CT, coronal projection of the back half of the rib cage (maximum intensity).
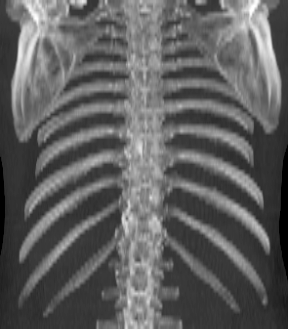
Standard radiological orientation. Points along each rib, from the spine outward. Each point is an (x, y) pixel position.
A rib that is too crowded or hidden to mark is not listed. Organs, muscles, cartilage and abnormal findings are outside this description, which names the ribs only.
Right 1st rib: (113, 7) (93, 13)
Right 2nd rib: (114, 16)
Right 3rd rib: (113, 33)
Right 4th rib: (114, 48) (94, 49)
Right 5th rib: (115, 68) (94, 67) (73, 74)
Right 6th rib: (115, 85) (94, 87) (73, 93)
Right 7th rib: (115, 105) (94, 110) (74, 115)
Right 8th rib: (116, 130) (95, 133) (74, 141)
Right 9th rib: (116, 155) (95, 160) (74, 172)
Right 10th rib: (115, 179) (94, 187) (72, 200)
Right 11th rib: (114, 204) (91, 222) (70, 237)
Right 12th rib: (111, 244) (89, 267) (68, 287)
Left 1st rib: (172, 8) (193, 9)
Left 2nd rib: (172, 18)
Left 3rd rib: (172, 32)
Left 4th rib: (173, 49) (193, 45)
Left 5th rib: (173, 66) (194, 61) (214, 68)
Left 6th rib: (173, 85) (194, 81) (215, 85)
Left 7th rib: (173, 105) (194, 105) (215, 108)
Left 8th rib: (174, 128) (195, 130) (216, 135)
Left 9th rib: (174, 153) (195, 157) (215, 166)
Left 10th rib: (173, 178) (194, 189) (214, 197)
Left 11th rib: (172, 210) (192, 222) (212, 235)
Left 12th rib: (169, 240) (190, 261) (210, 277)